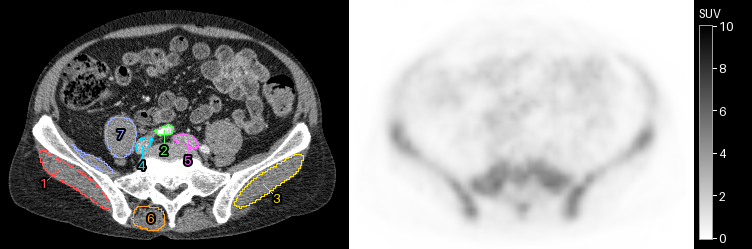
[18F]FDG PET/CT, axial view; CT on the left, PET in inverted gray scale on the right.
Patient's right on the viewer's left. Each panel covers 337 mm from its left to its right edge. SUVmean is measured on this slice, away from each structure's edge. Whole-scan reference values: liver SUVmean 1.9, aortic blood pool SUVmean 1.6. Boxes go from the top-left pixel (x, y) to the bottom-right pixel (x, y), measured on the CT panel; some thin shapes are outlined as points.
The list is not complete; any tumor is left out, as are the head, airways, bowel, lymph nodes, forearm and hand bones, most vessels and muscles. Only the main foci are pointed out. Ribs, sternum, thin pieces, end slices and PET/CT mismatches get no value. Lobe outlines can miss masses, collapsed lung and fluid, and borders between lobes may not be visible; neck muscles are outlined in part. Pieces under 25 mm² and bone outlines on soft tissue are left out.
The slice passes through the pelvis.
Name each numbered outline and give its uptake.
1: right gluteus medius, SUVmean 0.7
2: right iliac artery
3: left gluteus medius, SUVmean 0.7
4: right iliac vein
5: left iliac vein
6: right deep back muscles, SUVmean 0.8
7: right psoas and iliacus, SUVmean 0.9
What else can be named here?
Left iliac artery: (200, 144) to (209, 153)
Left deep back muscles: (177, 204) to (210, 230); SUVmean 0.8
Left psoas: (205, 121) to (239, 162); SUVmean 0.9
Left iliacus: outline (281, 137) (284, 137) (283, 140) (272, 153) (263, 159) (238, 170) (234, 168) (245, 158) (264, 152)
Left ilium: outline (299, 123) (303, 123) (309, 132) (307, 145) (251, 176) (230, 201) (229, 217) (224, 222) (217, 222) (213, 213) (214, 201) (233, 174) (266, 160); SUVmean 3.5
Right ilium: outline (43, 115) (50, 118) (61, 139) (80, 160) (107, 175) (123, 194) (130, 209) (126, 222) (114, 219) (110, 198) (86, 171) (51, 153) (36, 139) (33, 129); SUVmean 3.4
Sacrum: (114, 157) to (229, 219); SUVmean 4.1